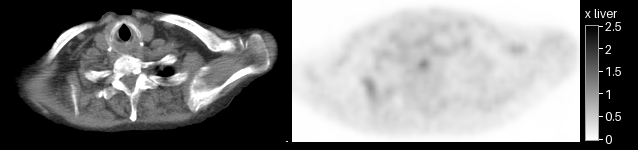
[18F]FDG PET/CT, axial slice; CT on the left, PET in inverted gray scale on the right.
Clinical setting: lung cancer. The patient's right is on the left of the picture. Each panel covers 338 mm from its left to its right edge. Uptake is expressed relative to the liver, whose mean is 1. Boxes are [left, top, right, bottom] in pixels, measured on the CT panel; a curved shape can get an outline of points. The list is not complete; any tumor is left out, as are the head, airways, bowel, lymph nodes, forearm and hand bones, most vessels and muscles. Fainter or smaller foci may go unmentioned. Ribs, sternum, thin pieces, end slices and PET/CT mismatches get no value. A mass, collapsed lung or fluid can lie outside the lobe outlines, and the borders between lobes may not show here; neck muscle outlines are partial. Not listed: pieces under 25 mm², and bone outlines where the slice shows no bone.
The slice passes through the thoracic inlet.
[{"structure": "left upper lobe", "location": "[161, 71, 168, 75]"}, {"structure": "left thyroid lobe", "location": "[139, 34, 142, 40]"}, {"structure": "right thyroid lobe", "location": "[106, 35, 113, 46]"}, {"structure": "left deep back muscles", "location": "[138, 91, 159, 116]"}, {"structure": "right deep back muscles", "location": "[107, 92, 128, 115]"}, {"structure": "left clavicle", "location": "outline 172,16 191,22 220,40 233,42 234,51 211,49 193,31 166,19"}, {"structure": "right clavicle", "location": "[54, 31, 77, 50]"}, {"structure": "left scapula", "location": "outline 252,35 259,35 267,49 269,64 266,69 238,77 210,101 201,104 196,111 191,110 187,103 190,82 195,74 193,73 201,67 211,67 200,77 204,85 212,89 242,68 250,65 258,68 266,63 266,52 258,51 262,43 251,38"}, {"structure": "vertebrae (parts of three levels)", "location": "[115, 55, 136, 68] and outline 133,63 139,67 140,71 124,74 118,79 130,92 138,88 135,97 131,99 123,90 108,82 107,78 and [136, 76, 156, 89] and [104, 87, 115, 98] and [130, 99, 136, 120]"}, {"structure": "right ribs", "location": "[86, 71, 110, 80] and [97, 91, 104, 96]"}, {"structure": "left ribs", "location": "[160, 55, 175, 64] and [144, 63, 151, 67] and [167, 74, 185, 84] and [149, 76, 163, 84]"}]